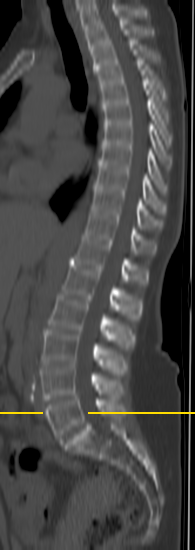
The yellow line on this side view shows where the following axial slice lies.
The slice is at L5.
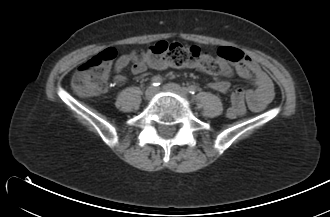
Transverse CT slice, soft-tissue window.
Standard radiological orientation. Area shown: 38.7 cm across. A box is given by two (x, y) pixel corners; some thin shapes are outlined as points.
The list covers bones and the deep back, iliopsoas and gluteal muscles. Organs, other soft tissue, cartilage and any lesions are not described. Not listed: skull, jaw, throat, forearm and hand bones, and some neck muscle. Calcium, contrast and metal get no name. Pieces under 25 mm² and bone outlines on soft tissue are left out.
Anatomy:
L5 vertebra: outline (164, 93) (183, 99) (191, 114) (208, 126) (185, 130) (190, 144) (173, 144) (169, 148) (166, 161) (165, 150) (160, 144) (141, 144) (141, 140) (150, 131) (161, 140) (174, 140) (183, 130) (184, 124) (180, 121) (165, 124) (153, 119) (146, 126) (128, 123) (142, 113) (156, 95)
Left ilium: outline (277, 108) (273, 117) (241, 133) (222, 152) (215, 147) (215, 141) (225, 130)
Right ilium: outline (59, 88) (108, 123) (114, 129) (117, 142) (112, 146) (107, 144) (96, 128) (60, 97)
Sacrum: (139, 130)-(145, 136)
Left deep back muscles: (172, 144)-(213, 171)
Right deep back muscles: (118, 135)-(161, 169)
Right gluteus medius: (71, 112)-(94, 132)
Left psoas: (195, 92)-(221, 116)
Right psoas: (115, 87)-(141, 111)